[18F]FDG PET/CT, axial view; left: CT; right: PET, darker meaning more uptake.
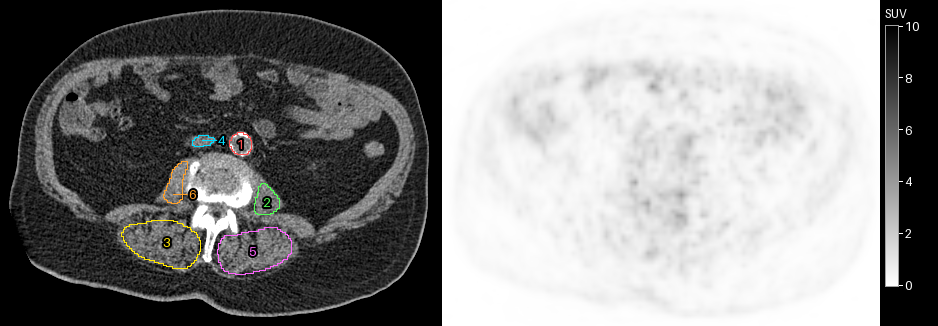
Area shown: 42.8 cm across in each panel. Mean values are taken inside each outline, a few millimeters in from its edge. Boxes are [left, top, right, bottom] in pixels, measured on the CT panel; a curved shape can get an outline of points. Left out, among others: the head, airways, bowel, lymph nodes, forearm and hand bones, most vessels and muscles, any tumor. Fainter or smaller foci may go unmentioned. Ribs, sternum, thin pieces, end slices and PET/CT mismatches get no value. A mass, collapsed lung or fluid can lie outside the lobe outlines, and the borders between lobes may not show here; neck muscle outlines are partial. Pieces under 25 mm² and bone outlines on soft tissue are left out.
The slice passes through the abdomen.
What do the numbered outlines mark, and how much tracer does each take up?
1: aorta, SUVmean about 2.0
2: left psoas, SUVmean about 0.7
3: right deep back muscles, SUVmean about 0.7
4: inferior vena cava
5: left deep back muscles, SUVmean about 0.8
6: right psoas, SUVmean about 0.8
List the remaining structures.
Vertebrae (parts of two levels): [191, 163, 197, 173] and outline 243,184 247,184 250,189 248,190 250,197 247,202 239,206 229,205 225,200 206,200 203,197 233,197 237,201 240,199 238,194 243,189 and [191, 206, 205, 226] and [228, 210, 237, 231] and [200, 215, 227, 260]; SUVmean about 1.2